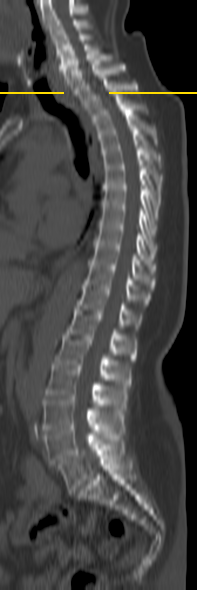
Sagittal CT along the spine; the yellow line, broken over the vertebra, marks the level of the next picture.
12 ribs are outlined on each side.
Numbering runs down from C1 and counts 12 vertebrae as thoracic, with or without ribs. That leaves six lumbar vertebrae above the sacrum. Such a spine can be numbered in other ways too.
The line crosses the T1 vertebral body.
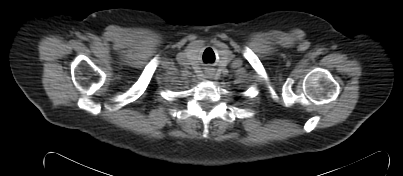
Axial CT, soft-tissue window.
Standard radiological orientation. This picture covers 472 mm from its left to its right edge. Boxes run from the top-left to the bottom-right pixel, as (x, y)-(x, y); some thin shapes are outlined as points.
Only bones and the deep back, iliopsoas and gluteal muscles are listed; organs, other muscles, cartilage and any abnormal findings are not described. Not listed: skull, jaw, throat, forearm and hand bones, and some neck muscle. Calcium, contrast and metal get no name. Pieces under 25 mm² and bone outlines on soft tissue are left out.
[{"structure": "part of C7", "location": "(197, 81)-(213, 88)"}, {"structure": "T1", "location": "(189, 87)-(219, 105) and outline (197, 108) (206, 114) (213, 110) (218, 110) (216, 111) (215, 116) (212, 117) (207, 124) (206, 136) (203, 135) (204, 123) (195, 110)"}, {"structure": "part of T2", "location": "(214, 106)-(233, 121) and (177, 106)-(196, 118)"}, {"structure": "left rib 1", "location": "(243, 88)-(256, 97)"}, {"structure": "left rib 2", "location": "(237, 109)-(251, 117)"}, {"structure": "right rib 1", "location": "(161, 91)-(186, 100)"}, {"structure": "left clavicle", "location": "(245, 50)-(266, 79) and (269, 86)-(277, 98)"}, {"structure": "right clavicle", "location": "outline (153, 60) (155, 66) (143, 91) (118, 108) (107, 108) (105, 104) (114, 95) (135, 84)"}, {"structure": "left humerus", "location": "(303, 68)-(339, 104)"}, {"structure": "right humerus", "location": "(71, 54)-(105, 94)"}, {"structure": "left scapula", "location": "(283, 81)-(309, 105) and (305, 116)-(320, 130)"}, {"structure": "right scapula", "location": "(78, 94)-(100, 113)"}, {"structure": "left paraspinal muscles", "location": "(211, 119)-(230, 136)"}, {"structure": "right paraspinal muscles", "location": "(178, 116)-(200, 134)"}]